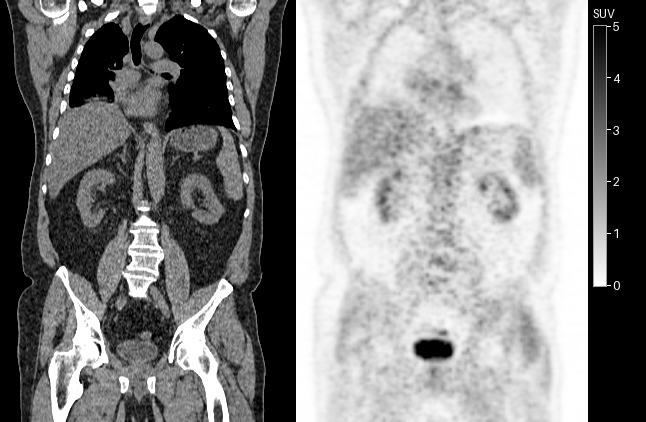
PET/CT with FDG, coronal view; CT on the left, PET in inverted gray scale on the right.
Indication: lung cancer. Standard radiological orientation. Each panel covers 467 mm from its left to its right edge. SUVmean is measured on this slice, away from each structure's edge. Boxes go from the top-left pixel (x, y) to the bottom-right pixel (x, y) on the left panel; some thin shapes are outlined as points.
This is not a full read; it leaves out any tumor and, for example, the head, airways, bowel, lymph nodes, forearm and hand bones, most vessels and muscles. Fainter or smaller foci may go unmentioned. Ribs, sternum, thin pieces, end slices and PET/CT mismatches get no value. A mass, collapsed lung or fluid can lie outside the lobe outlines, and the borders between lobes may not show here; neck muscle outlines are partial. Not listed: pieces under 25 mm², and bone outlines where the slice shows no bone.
The plane lies in the middle of the trunk.
Structures:
- Left adrenal gland: (172, 156) to (177, 162)
- Right adrenal gland: (115, 144) to (125, 162)
- Urinary bladder: (117, 339) to (156, 359); peak over SUV 5, where the scale ends
- Left kidney: (180, 173) to (223, 224); SUVmean about 1.9, similar to the liver
- Right kidney: (76, 169) to (114, 226); SUVmean about 2.1, above the liver
- Liver: (47, 99) to (131, 198); SUVmean about 1.8
- Left lower lobe: (166, 79) to (235, 130); SUVmean about 0.4, well below the liver
- Right lower lobe: (70, 81) to (113, 106); SUVmean about 0.6, well below the liver
- Right middle lobe: (75, 79) to (107, 85)
- Left upper lobe: (155, 15) to (224, 98); SUVmean about 0.4, well below the liver
- Right upper lobe: (75, 23) to (127, 82); SUVmean about 0.5, well below the liver
- Spleen: (216, 128) to (242, 200); SUVmean about 1.4, below the liver
- Stomach: (169, 126) to (216, 151); SUVmean about 1.0, below the liver
- Left atrium: (128, 84) to (158, 113); SUVmean about 1.5, below the liver
- Aorta: (146, 129) to (165, 202) and (144, 41) to (163, 59); SUVmean about 1.8, similar to the liver
- Left iliac vein: (150, 285) to (168, 316); SUVmean about 1.1, below the liver
- Right iliac vein: (115, 296) to (121, 305)
- Portal and splenic vein: (193, 156) to (199, 160)
- Pulmonary artery: (115, 69) to (137, 87) and (153, 60) to (180, 76); SUVmean about 1.5, below the liver
- Left gluteus medius: (221, 296) to (242, 344); SUVmean about 1.9
- Right gluteus medius: (38, 276) to (64, 353); SUVmean about 1.2
- Left gluteus minimus: (207, 304) to (224, 348); SUVmean about 1.3
- Right gluteus minimus: (56, 298) to (76, 348); SUVmean about 1.2
- Left iliopsoas: (161, 227) to (216, 322); SUVmean about 1.1
- Right iliopsoas: outline (120, 225) (123, 225) (127, 236) (126, 260) (119, 274) (119, 280) (105, 300) (100, 314) (95, 314) (75, 292) (70, 282) (70, 272) (79, 274) (88, 281) (96, 293) (100, 293) (101, 287) (97, 277) (99, 264) (105, 249); SUVmean about 1.0
- Left ilium and acetabulum: outline (221, 278) (226, 279) (231, 285) (231, 290) (212, 309) (202, 332) (204, 342) (195, 342) (194, 340) (185, 342) (177, 352) (176, 350) (174, 351) (172, 361) (169, 363) (170, 347) (178, 326) (211, 299); SUVmean about 1.1
- Left inferior pubic (ischiopubic) ramus: (147, 375) to (154, 393)
- Right ilium and acetabulum: outline (59, 266) (65, 266) (72, 290) (86, 307) (94, 313) (98, 321) (107, 363) (95, 365) (99, 354) (86, 342) (75, 342) (77, 313) (70, 294) (60, 276) (56, 273); SUVmean about 1.0
- Right inferior pubic (ischiopubic) ramus: (119, 377) to (127, 393); SUVmean about 1.2
- Left clavicle: (191, 0) to (199, 7)
- Right clavicle: (92, 0) to (102, 5)
- Left femur: (177, 339) to (228, 421); SUVmean about 0.7
- Right femur: (48, 339) to (97, 421); SUVmean about 0.8
- Left humerus: (229, 0) to (255, 16); SUVmean about 0.5
- Right humerus: (39, 0) to (69, 18); SUVmean about 0.5
- Right scapula: (53, 13) to (67, 25) and (78, 0) to (85, 10); SUVmean about 1.0
- Vertebrae (parts of six levels): (138, 0) to (157, 5) and (142, 6) to (155, 14) and (138, 206) to (147, 211) and (134, 214) to (155, 224) and (129, 229) to (160, 248) and (126, 249) to (163, 273) and (122, 272) to (155, 295); SUVmean about 1.7
- Right ribs: (104, 11) to (118, 20) and (86, 30) to (92, 37) and (77, 45) to (81, 53) and (71, 58) to (76, 67) and (68, 71) to (72, 80) and (64, 84) to (69, 93) and (60, 101) to (65, 113) and (54, 128) to (57, 138) and (46, 154) to (50, 164) and (42, 184) to (45, 192)
- Left ribs: (183, 15) to (196, 22) and (208, 30) to (215, 37) and (220, 51) to (224, 59) and (225, 68) to (229, 76) and (227, 83) to (231, 89) and (228, 96) to (233, 104) and (232, 116) to (238, 128) and (240, 144) to (245, 155) and (244, 173) to (247, 181) and (244, 208) to (247, 217)